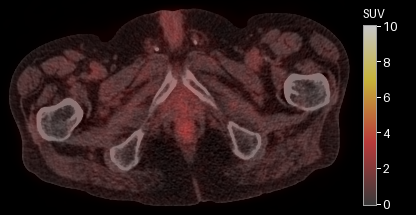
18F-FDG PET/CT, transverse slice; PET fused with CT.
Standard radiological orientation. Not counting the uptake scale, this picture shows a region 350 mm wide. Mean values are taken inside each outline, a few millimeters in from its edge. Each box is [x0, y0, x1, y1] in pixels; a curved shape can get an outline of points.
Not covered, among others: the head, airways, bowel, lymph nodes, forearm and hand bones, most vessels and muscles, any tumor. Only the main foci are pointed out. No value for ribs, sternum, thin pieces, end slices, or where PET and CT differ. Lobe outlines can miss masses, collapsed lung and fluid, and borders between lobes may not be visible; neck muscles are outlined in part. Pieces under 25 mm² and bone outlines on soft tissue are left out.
Pelvis.
Outlined structures:
- Left gluteus maximus: [227, 123, 320, 182]; SUVmean 0.7
- Right gluteus maximus: [42, 149, 163, 191]; SUVmean 0.7
- Left iliopsoas: [272, 66, 286, 80]
- Right iliopsoas: [70, 84, 84, 98]
- Left ischium: [225, 121, 260, 158]; SUVmean 0.5
- Left pubic bone: outline 185,67 211,95 220,114 216,114 182,83 181,75; SUVmean 1.1
- Right ischium: [110, 126, 144, 169]; SUVmean 0.6
- Right pubic bone: outline 169,70 177,79 174,88 149,115 153,98; SUVmean 1.1
- Left femur: [284, 73, 330, 111]; SUVmean 0.5
- Right femur: [36, 98, 82, 141]; SUVmean 0.5